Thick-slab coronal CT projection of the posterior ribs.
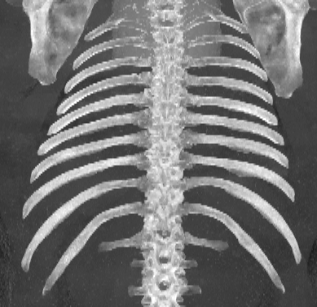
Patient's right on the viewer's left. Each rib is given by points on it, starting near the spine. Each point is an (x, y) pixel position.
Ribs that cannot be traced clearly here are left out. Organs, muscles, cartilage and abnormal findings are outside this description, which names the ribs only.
Right rib 1: (134, 11) (115, 16)
Left rib 1: (213, 9)
Right rib 2: (137, 26) (116, 26) (96, 32)
Left rib 2: (195, 22) (237, 25)
Right rib 3: (138, 41) (117, 42) (97, 48)
Left rib 3: (197, 42) (217, 38) (238, 41)
Right rib 4: (138, 62) (118, 62) (96, 67)
Left rib 4: (197, 62) (218, 61) (238, 62)
Right rib 5: (137, 78) (116, 81) (95, 87)
Left rib 5: (195, 80) (216, 80) (237, 85)
Right rib 6: (136, 99) (115, 100) (94, 107)
Left rib 6: (194, 99) (215, 100) (236, 105)
Right rib 7: (135, 118) (115, 120) (94, 127)
Left rib 7: (194, 119) (215, 119) (235, 123)
Right rib 8: (135, 139) (114, 141) (93, 147)
Left rib 8: (193, 137) (214, 139) (235, 143)
Right rib 9: (134, 159) (113, 162) (92, 169)
Left rib 9: (192, 158) (213, 161) (234, 167)
Right rib 10: (134, 182) (113, 184) (92, 193)
Left rib 10: (192, 181) (213, 181) (234, 190)
Right rib 11: (133, 209) (112, 213) (91, 228)
Left rib 11: (191, 208) (212, 212) (233, 226)
Right rib 12: (133, 241) (112, 245)
Left rib 12: (191, 239) (212, 244)